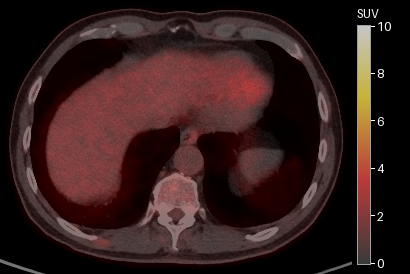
PET/CT with FDG, axial slice; fused image.
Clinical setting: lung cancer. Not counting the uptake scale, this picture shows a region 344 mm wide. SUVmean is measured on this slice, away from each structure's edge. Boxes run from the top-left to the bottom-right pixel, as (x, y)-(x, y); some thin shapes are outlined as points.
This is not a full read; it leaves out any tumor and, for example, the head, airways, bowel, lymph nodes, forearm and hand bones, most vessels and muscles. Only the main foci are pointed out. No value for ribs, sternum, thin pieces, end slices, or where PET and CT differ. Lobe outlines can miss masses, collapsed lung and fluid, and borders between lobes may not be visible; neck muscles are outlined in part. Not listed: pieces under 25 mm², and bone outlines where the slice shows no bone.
Lower chest and upper abdomen.
[{"structure": "liver", "location": "(48, 55)-(204, 199)", "uptake": "SUVmean about 1.7"}, {"structure": "left lower lobe", "location": "(197, 111)-(318, 227)", "uptake": "SUVmean about 0.5, well below the liver"}, {"structure": "right lower lobe", "location": "outline (53, 108) (44, 135) (45, 170) (56, 191) (76, 205) (112, 203) (122, 190) (123, 162) (131, 143) (151, 132) (173, 126) (178, 129) (178, 145) (156, 174) (144, 210) (130, 224) (113, 228) (85, 227) (60, 216) (45, 198) (34, 176) (31, 131) (34, 115)", "uptake": "SUVmean about 0.8, below the liver"}, {"structure": "right middle lobe", "location": "(34, 38)-(118, 114)", "uptake": "SUVmean about 0.4, well below the liver"}, {"structure": "left upper lobe", "location": "(259, 42)-(318, 134)", "uptake": "SUVmean about 0.3, well below the liver"}, {"structure": "spleen", "location": "(240, 149)-(279, 181)"}, {"structure": "myocardium", "location": "(225, 67)-(272, 120)", "uptake": "SUVmean about 2.4, above the liver"}, {"structure": "right ventricle", "location": "(211, 51)-(249, 89)", "uptake": "SUVmean about 1.6, similar to the liver"}, {"structure": "aorta", "location": "(173, 145)-(202, 173)", "uptake": "SUVmean about 1.1, below the liver"}, {"structure": "inferior vena cava", "location": "(143, 114)-(172, 128)", "uptake": "SUVmean about 1.3, below the liver"}, {"structure": "left deep back muscles", "location": "(180, 229)-(237, 251)", "uptake": "SUVmean about 0.5"}, {"structure": "right deep back muscles", "location": "(117, 226)-(169, 250)", "uptake": "SUVmean about 0.6"}, {"structure": "vertebrae (parts of two levels)", "location": "(154, 174)-(198, 222) and (159, 221)-(191, 244)", "uptake": "SUVmean about 1.4"}, {"structure": "right ribs", "location": "(28, 78)-(39, 104) and (23, 128)-(30, 150) and (27, 169)-(36, 192) and (143, 204)-(154, 222) and (58, 219)-(96, 239)"}, {"structure": "left ribs", "location": "(291, 47)-(302, 59) and (318, 94)-(327, 121) and (318, 140)-(325, 162) and (302, 184)-(316, 207) and (245, 228)-(276, 240)"}]